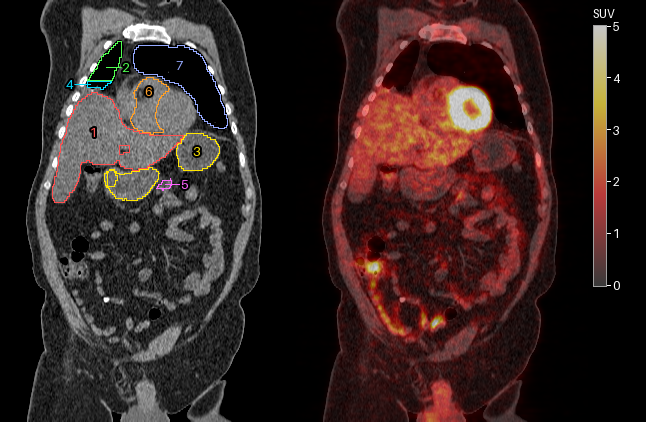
[18F]FDG PET/CT, coronal view; CT on the left, PET fused with CT on the right.
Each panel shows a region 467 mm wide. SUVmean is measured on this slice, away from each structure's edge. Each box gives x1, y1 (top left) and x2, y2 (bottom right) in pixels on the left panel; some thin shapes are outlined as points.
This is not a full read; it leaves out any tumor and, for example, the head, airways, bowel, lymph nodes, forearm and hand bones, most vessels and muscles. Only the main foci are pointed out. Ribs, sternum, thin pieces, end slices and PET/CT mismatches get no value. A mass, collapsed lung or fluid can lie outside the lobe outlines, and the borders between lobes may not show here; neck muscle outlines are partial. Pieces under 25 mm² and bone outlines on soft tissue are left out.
The plane lies in the front part of the trunk.
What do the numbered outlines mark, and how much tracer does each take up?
1: liver, mean SUV 2.0
2: upper lobe of the right lung, mean SUV 0.4, well below the liver
3: stomach with its contents, mean SUV 0.9, below the liver
4: middle lobe of the right lung
5: pancreas
6: right ventricle, mean SUV 2.4, above the liver
7: upper lobe of the left lung, mean SUV 0.3, well below the liver
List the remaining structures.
Heart muscle: x1=156 y1=90 x2=196 y2=132; above the display maximum of SUV 5
Right atrium: x1=117 y1=84 x2=135 y2=119; mean SUV 1.6, below the liver
Left ventricle: x1=166 y1=96 x2=192 y2=128; mean SUV 4.6, well above the liver
Portal or splenic vein: x1=122 y1=146 x2=128 y2=149
Sternum: x1=134 y1=24 x2=169 y2=42
Right ribs: x1=123 y1=30 x2=125 y2=35 and x1=104 y1=41 x2=110 y2=48 and x1=90 y1=64 x2=95 y2=72 and x1=80 y1=77 x2=86 y2=85 and x1=73 y1=92 x2=78 y2=100 and x1=67 y1=105 x2=72 y2=115 and x1=58 y1=128 x2=64 y2=138 and x1=53 y1=158 x2=55 y2=166 and x1=44 y1=180 x2=49 y2=187
Left ribs: x1=185 y1=43 x2=194 y2=48 and x1=208 y1=66 x2=212 y2=74 and x1=218 y1=86 x2=223 y2=95 and x1=225 y1=105 x2=229 y2=113 and x1=232 y1=122 x2=235 y2=134 and x1=240 y1=152 x2=243 y2=166
Further areas of uptake in the abdomen or pelvis: x1=72 y1=263 x2=81 y2=271 and x1=135 y1=319 x2=142 y2=325; highest among them: peak above the display maximum of SUV 5.